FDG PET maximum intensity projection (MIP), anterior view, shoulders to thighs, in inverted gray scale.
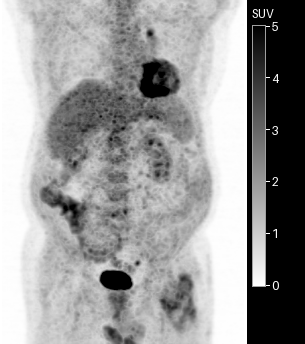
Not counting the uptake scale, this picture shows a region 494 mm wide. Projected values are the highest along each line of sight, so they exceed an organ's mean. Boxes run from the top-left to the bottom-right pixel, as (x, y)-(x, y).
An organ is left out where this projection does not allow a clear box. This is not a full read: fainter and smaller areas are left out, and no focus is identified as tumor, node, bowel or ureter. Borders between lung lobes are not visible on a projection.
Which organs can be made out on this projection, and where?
| Structure | Location | Uptake |
|---|---|---|
| heart | (108, 49)-(180, 99) | peak above the display maximum of SUV 5 |
| liver | (45, 78)-(154, 162) | around SUV 3.0 as projected |
| spleen | (139, 91)-(194, 147) | around SUV 2.3 as projected |
| right kidney | (55, 119)-(97, 180) | SUV up to 4.6 here |
| left kidney | (138, 130)-(177, 188) | SUV up to 4.8 here |
| bladder | (98, 269)-(133, 291) | peak above the display maximum of SUV 5 |
Focal uptake in the left lung field, in or next to the lower lobe of the left lung, at (146, 29)-(153, 38): SUV up to 4.8 here. There is a focus of increased uptake in the region below the hip bones, near the midline (SUV up to 4.4 here), at (108, 328)-(113, 338).
Further areas of uptake project over the abdomen or pelvis at (53, 196)-(79, 225); peak above the display maximum of SUV 5.